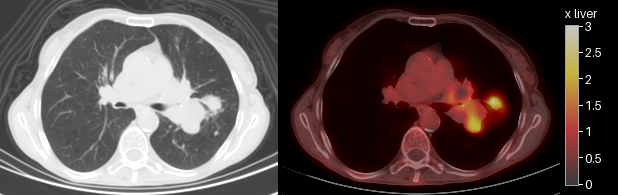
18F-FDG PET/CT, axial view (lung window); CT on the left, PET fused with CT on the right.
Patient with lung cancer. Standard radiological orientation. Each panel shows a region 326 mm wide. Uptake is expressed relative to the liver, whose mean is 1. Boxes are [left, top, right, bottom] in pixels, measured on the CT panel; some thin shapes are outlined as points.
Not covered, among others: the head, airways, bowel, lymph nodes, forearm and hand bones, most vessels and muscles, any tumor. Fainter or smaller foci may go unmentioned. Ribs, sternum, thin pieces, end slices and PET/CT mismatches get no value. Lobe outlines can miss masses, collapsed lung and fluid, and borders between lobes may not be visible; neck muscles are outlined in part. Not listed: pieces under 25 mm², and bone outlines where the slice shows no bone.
Thoracic level.
Left lower lobe, [150, 115, 219, 169], mean uptake 0.2 times the liver's. Right lower lobe [49, 107, 135, 171]: mean uptake 0.2 times the liver's. Left upper lobe, outline 169,24 189,27 216,49 230,71 239,97 239,106 235,123 221,146 201,135 207,127 214,126 224,117 227,104 218,90 212,88 198,93 189,79 173,74 169,59 161,51 159,40 150,29 156,25, mean uptake 0.2 times the liver's. Right upper lobe [41, 20, 154, 139]: mean uptake 0.1 times the liver's. The aorta is at [124, 52, 150, 78] and [138, 109, 158, 130], mean uptake 0.7 times the liver's. The pulmonary artery is at [114, 59, 173, 100] and [172, 108, 180, 118], mean uptake 0.7 times the liver's. Left deep back muscles at [139, 170, 166, 182]. Right deep back muscles: [108, 168, 130, 181]. The left scapula is at [224, 115, 258, 158]. Right scapula: [17, 113, 46, 158]. Sternum: [127, 17, 153, 26]. Vertebrae (parts of two levels), [108, 127, 160, 173] and [131, 169, 136, 181], mean uptake 0.6 times the liver's. The right ribs are at [45, 57, 57, 78] and [35, 102, 39, 119] and [39, 133, 49, 153] and [67, 170, 99, 178]. Left ribs at [232, 73, 241, 93] and [236, 111, 242, 129] and [214, 141, 228, 161] and [160, 162, 191, 175].
There is a focus of increased uptake in the left lung field, in or next to the left upper lobe (peak uptake 2.9 times the liver's mean), at [205, 95, 221, 110]. A focus of increased uptake lies in the chest, left of the midline, next to the left lower lobe, at [177, 99, 201, 131]; peak uptake 2.3 times the liver's mean.